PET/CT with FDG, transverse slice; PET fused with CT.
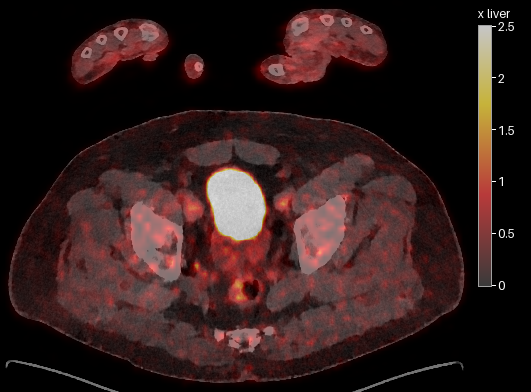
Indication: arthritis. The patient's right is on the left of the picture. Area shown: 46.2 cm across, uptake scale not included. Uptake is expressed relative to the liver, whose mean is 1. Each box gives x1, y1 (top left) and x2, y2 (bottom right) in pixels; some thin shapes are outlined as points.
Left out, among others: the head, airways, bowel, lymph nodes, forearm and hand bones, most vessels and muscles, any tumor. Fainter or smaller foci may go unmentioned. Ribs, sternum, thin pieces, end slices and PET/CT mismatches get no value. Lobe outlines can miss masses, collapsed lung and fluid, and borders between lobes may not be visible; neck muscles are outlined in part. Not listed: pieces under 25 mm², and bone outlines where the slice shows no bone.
Pelvis.
Urinary bladder x1=207 y1=166 x2=264 y2=239: peak above 2.5 times the liver's mean, the top of the scale. The left external iliac or femoral artery is at x1=286 y1=185 x2=294 y2=195. The right external iliac or femoral artery is at x1=178 y1=190 x2=200 y2=204. The left external iliac vein is at x1=274 y1=191 x2=288 y2=210. The right external iliac vein is at x1=183 y1=202 x2=202 y2=221. Left gluteus maximus, outline 408,270 416,281 416,297 411,306 399,314 305,354 284,355 272,349 272,341 292,319 315,308 344,307 362,301, mean uptake 0.3 times the liver's. The right gluteus maximus is at outline 67,278 118,307 162,316 199,331 213,342 216,361 203,364 178,357 168,350 78,317 61,300 61,285, mean uptake 0.2 times the liver's. The left gluteus medius is at x1=323 y1=201 x2=407 y2=300, mean uptake 0.3 times the liver's. Right gluteus medius x1=67 y1=219 x2=153 y2=303: mean uptake 0.3 times the liver's. Left gluteus minimus outline 366,196 376,201 373,224 350,257 337,266 335,256: mean uptake 0.3 times the liver's. The right gluteus minimus is at outline 106,211 113,214 123,237 150,272 138,273 132,269 106,237 103,229, mean uptake 0.3 times the liver's. Left iliopsoas x1=292 y1=164 x2=353 y2=209: mean uptake 0.2 times the liver's. Right iliopsoas, x1=117 y1=174 x2=180 y2=220, mean uptake 0.3 times the liver's. Left ilium and acetabulum x1=294 y1=194 x2=345 y2=273: mean uptake 0.4 times the liver's. Right hip bone x1=131 y1=202 x2=182 y2=280: mean uptake 0.4 times the liver's. Sacrum, x1=214 y1=328 x2=259 y2=350 and x1=261 y1=327 x2=274 y2=335, mean uptake 0.4 times the liver's.